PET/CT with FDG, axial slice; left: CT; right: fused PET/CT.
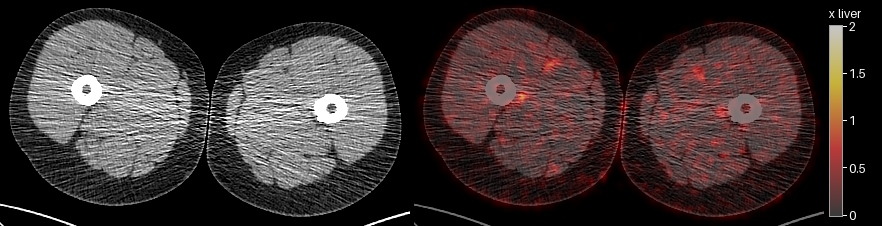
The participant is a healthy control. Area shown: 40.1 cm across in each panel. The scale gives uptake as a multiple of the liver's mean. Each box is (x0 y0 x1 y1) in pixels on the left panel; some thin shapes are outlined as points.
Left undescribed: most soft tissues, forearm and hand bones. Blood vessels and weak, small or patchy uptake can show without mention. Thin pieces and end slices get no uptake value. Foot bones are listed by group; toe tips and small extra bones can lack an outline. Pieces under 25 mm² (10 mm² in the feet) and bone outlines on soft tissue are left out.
Thighs.
[{"structure": "left femur", "location": "(313 93 347 123)", "uptake": "about 0.1 x liver"}, {"structure": "right femur", "location": "(71 74 102 105)", "uptake": "about 0.2 x liver"}]